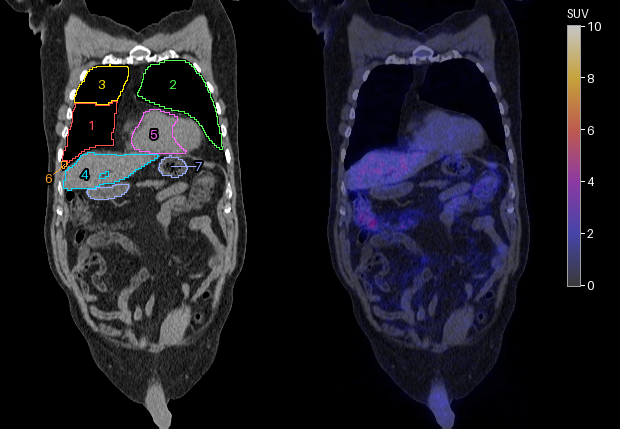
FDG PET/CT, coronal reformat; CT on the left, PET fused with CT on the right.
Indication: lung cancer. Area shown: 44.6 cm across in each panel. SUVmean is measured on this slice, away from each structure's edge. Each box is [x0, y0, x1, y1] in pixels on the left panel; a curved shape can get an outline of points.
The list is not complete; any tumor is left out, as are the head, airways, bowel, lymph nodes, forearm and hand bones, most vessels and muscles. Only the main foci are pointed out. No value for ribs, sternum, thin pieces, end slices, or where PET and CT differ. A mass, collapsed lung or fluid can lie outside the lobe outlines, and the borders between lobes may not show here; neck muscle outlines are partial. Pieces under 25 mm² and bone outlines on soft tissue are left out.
The plane lies in the front part of the trunk.
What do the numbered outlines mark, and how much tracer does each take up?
1: right middle lobe, SUVmean 0.3
2: left upper lobe, SUVmean 0.2
3: right upper lobe, SUVmean 0.3
4: liver, SUVmean 2.1
5: right ventricle, SUVmean 1.2
6: right lower lobe
7: stomach, SUVmean 0.9
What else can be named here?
Pancreas: [135, 180, 165, 188]
Myocardium: [173, 118, 201, 151]; SUVmean 1.0
Left ventricle: [183, 126, 194, 141]
Sternum: [129, 45, 150, 63]
Right ribs: [103, 56, 111, 63] and [81, 71, 85, 80] and [70, 90, 74, 100] and [67, 109, 70, 119] and [62, 127, 67, 136] and [58, 150, 61, 160] and [58, 182, 61, 192]
Left ribs: [167, 51, 177, 57] and [194, 64, 199, 72] and [207, 82, 211, 91] and [216, 103, 219, 113] and [221, 126, 225, 136] and [225, 150, 229, 162] and [226, 184, 230, 194]